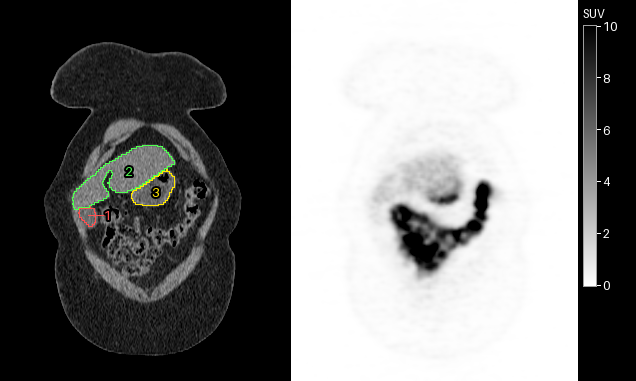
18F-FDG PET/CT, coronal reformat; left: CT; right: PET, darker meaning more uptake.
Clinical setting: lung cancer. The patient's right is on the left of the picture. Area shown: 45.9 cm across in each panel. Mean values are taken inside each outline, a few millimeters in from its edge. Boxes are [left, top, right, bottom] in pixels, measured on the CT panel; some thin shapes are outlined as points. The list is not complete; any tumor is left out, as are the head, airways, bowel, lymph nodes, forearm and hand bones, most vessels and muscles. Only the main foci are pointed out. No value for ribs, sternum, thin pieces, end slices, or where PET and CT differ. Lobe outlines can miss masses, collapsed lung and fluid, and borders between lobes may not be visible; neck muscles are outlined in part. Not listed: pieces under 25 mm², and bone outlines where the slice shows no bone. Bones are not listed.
The plane lies in the front part of the trunk.
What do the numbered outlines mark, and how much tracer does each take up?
1: gallbladder, mean SUV 1.0
2: liver, mean SUV 1.8
3: stomach with its contents, mean SUV 4.3; in or next to it: SUV up to 8.9 here
Further areas of uptake in the abdomen or pelvis: [98, 180, 201, 273]; peak above the display maximum of SUV 10.